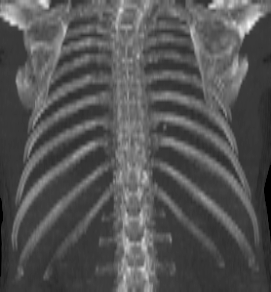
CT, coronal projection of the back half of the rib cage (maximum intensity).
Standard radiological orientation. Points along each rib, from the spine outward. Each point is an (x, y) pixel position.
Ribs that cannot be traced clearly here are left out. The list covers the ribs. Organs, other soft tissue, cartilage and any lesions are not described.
Right 1st rib: (107, 4)
Right 2nd rib: (85, 6)
Right 3rd rib: (101, 17) (80, 18)
Right 4th rib: (98, 28) (77, 31)
Right 5th rib: (98, 43) (77, 45)
Right 6th rib: (98, 56) (77, 61) (57, 74)
Right 7th rib: (98, 76) (78, 83) (58, 93)
Right 8th rib: (100, 99) (78, 104) (59, 114)
Right 9th rib: (101, 120) (81, 128) (60, 139)
Right 10th rib: (102, 139) (82, 152) (62, 167)
Right 11th rib: (103, 166) (83, 185) (62, 203)
Right 12th rib: (104, 197) (84, 225) (64, 247)
Left 1st rib: (166, 1)
Left 3rd rib: (159, 18)
Left 4th rib: (157, 27) (178, 27)
Left 5th rib: (156, 39) (177, 41)
Left 6th rib: (156, 56) (177, 56)
Left 7th rib: (157, 76) (178, 76) (199, 82)
Left 8th rib: (158, 97) (179, 99) (200, 107)
Left 9th rib: (159, 117) (181, 122) (202, 131)
Left 10th rib: (160, 139) (182, 147) (203, 160)
Left 11th rib: (161, 165) (183, 181) (204, 199)
Left 12th rib: (162, 195) (184, 220) (206, 241)